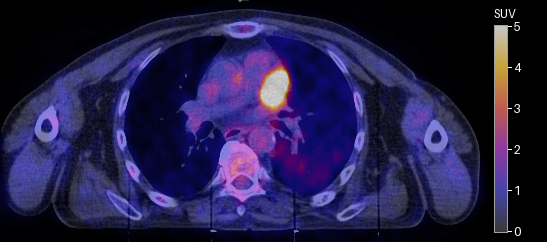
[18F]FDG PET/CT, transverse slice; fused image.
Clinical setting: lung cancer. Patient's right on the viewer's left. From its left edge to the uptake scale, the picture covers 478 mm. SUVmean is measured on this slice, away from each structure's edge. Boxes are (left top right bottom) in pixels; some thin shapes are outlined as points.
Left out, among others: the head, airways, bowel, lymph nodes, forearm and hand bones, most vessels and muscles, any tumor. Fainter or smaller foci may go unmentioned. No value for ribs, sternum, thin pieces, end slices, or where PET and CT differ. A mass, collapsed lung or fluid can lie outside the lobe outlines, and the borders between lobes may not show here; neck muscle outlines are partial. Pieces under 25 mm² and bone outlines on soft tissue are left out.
Thoracic level.
| Structure | Location | Uptake |
|---|---|---|
| left lower lobe | (272 128 353 193) | SUVmean about 1.3 |
| right lower lobe | (132 130 223 195) | SUVmean about 0.6 |
| right middle lobe | (144 114 185 135) | - |
| left upper lobe | (268 37 356 141) | SUVmean about 0.8 |
| right upper lobe | (126 37 223 152) | SUVmean about 0.3 |
| aorta | (209 61 239 93) and (249 127 274 152) | SUVmean about 1.5 |
| pulmonary artery | outline 254,53 267,59 267,75 259,89 234,109 194,126 191,114 197,108 225,101 241,89 244,59 | SUVmean about 1.4 |
| left deep back muscles | (248 198 288 217) | SUVmean about 0.7 |
| right deep back muscles | (195 198 236 217) | SUVmean about 0.9 |
| left humerus | (424 120 446 152) | SUVmean about 0.8 |
| right humerus | (35 105 57 141) | SUVmean about 1.0 |
| left scapula | (338 205 358 220) | - |
| right scapula | outline 109,192 124,199 140,214 140,217 134,219 122,212 114,203 | - |
| sternum | (226 21 260 37) | - |
| vertebrae (parts of two levels) | (224 142 253 153) and (214 145 265 200) and (237 205 243 213) | SUVmean about 2.1 |
| right ribs | (140 48 159 69) and (118 91 128 115) and (117 131 125 149) and (126 162 139 181) and (212 169 223 184) and (149 193 176 206) | - |
| left ribs | (329 51 347 72) and (354 93 362 115) and (354 133 364 150) and (340 165 353 184) and (261 171 270 180) and (311 191 334 204) | - |
There is a focus of increased uptake in the chest, left of the midline, next to the left upper lobe and the pulmonary artery (peak over SUV 5, where the scale ends), at (259 66 290 111).